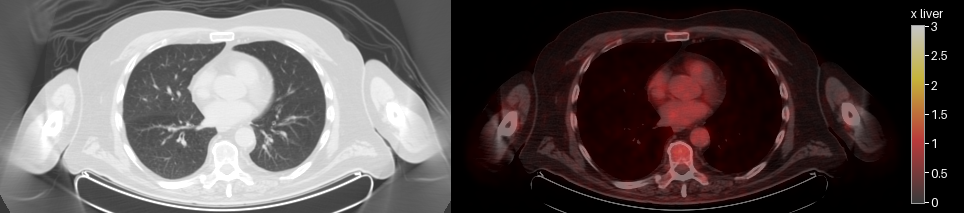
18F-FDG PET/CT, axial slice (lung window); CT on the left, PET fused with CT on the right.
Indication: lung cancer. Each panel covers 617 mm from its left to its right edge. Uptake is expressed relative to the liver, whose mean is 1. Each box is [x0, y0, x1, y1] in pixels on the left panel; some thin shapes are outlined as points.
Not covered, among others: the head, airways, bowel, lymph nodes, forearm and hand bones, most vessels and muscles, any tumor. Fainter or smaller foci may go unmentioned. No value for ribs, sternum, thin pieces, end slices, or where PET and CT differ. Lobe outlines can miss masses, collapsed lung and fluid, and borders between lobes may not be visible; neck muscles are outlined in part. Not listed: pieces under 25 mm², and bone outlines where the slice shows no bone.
The slice passes through the chest.
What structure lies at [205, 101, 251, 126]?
Left atrium, mean uptake 0.8 times the liver's.
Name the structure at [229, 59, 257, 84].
Right ventricle, mean uptake 0.6 times the liver's.
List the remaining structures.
Left ribs: [289, 43, 304, 52] and [314, 62, 322, 75] and [325, 84, 331, 99] and [327, 107, 333, 121] and [320, 131, 328, 149] and [280, 163, 309, 179]
Myocardium: [247, 82, 266, 102]
Right middle lobe: [122, 49, 222, 121]; mean uptake 0.2 times the liver's
Aorta: [213, 77, 238, 99] and [235, 127, 254, 147]; mean uptake 0.8 times the liver's
Left lower lobe: [249, 97, 325, 171]; mean uptake 0.2 times the liver's
Left upper lobe: [233, 40, 324, 112]; mean uptake 0.1 times the liver's
Sternum: [210, 32, 233, 41]
Vertebrae (parts of two levels): [203, 142, 252, 188] and [227, 185, 230, 196]; mean uptake 0.9 times the liver's
Right deep back muscles: [192, 183, 224, 196]; mean uptake 0.3 times the liver's
Left humerus: [386, 102, 403, 124]; mean uptake 0.3 times the liver's
Right lower lobe: [124, 106, 217, 179]; mean uptake 0.2 times the liver's
Right ribs: [147, 40, 165, 52] and [125, 57, 135, 73] and [117, 86, 123, 102] and [116, 114, 121, 130] and [125, 146, 141, 170] and [200, 176, 204, 180] and [160, 180, 192, 188]
Left deep back muscles: [233, 181, 268, 194]; mean uptake 0.3 times the liver's
Right atrium: [192, 69, 212, 101]; mean uptake 0.7 times the liver's
Right humerus: [43, 111, 62, 134]; mean uptake 0.3 times the liver's
Right upper lobe: [158, 41, 224, 53]